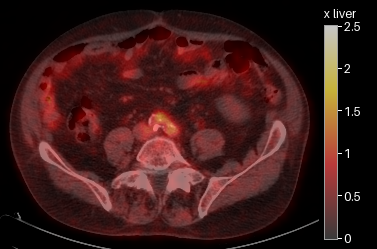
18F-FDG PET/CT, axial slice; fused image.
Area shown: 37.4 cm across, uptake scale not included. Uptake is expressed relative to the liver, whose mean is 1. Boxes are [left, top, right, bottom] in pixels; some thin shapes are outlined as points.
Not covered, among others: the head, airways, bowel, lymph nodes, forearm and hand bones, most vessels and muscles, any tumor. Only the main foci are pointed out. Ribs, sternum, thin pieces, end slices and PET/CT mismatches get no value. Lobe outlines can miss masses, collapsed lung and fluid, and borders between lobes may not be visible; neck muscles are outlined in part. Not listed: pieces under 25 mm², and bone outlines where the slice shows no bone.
Pelvis.
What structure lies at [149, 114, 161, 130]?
Right common iliac artery.
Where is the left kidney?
At [216, 95, 249, 122].
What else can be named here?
Left common iliac artery: [161, 120, 178, 136]
Right deep back muscles: [113, 192, 154, 222]; mean uptake 0.4 times the liver's
Right common iliac vein: [133, 126, 146, 140]
Right psoas: [105, 129, 132, 163]; mean uptake 0.5 times the liver's
Right ilium: outline 42,141 49,145 68,168 103,188 111,209 106,210 84,182 45,160 39,149; mean uptake 0.5 times the liver's
Left gluteus medius: outline 281,148 284,149 284,156 280,169 266,188 229,206 213,208 214,201 228,187; mean uptake 0.4 times the liver's
Sacrum: outline 182,168 193,169 203,178 199,182 190,183 186,189 173,188 159,209 147,188 124,183 118,187 112,185 123,173 143,170 147,184 160,204 166,194 169,174; mean uptake 0.4 times the liver's
Right gluteus medius: outline 49,165 84,184 97,203 93,205 56,184 46,171 46,166; mean uptake 0.3 times the liver's
Left psoas: [191, 130, 222, 157]; mean uptake 0.5 times the liver's
Left iliacus: outline 265,129 268,131 265,145 252,162 226,174 216,173 224,164 239,160 255,145; mean uptake 0.4 times the liver's
Left deep back muscles: [165, 196, 195, 225]; mean uptake 0.4 times the liver's
Vertebra: [137, 138, 184, 168]; mean uptake 0.7 times the liver's
Left ilium: outline 275,121 281,123 285,130 278,149 226,184 201,218 199,203 210,179 234,176 257,160 265,148; mean uptake 0.5 times the liver's